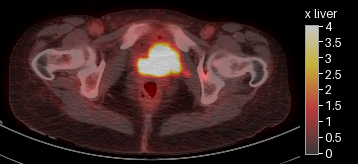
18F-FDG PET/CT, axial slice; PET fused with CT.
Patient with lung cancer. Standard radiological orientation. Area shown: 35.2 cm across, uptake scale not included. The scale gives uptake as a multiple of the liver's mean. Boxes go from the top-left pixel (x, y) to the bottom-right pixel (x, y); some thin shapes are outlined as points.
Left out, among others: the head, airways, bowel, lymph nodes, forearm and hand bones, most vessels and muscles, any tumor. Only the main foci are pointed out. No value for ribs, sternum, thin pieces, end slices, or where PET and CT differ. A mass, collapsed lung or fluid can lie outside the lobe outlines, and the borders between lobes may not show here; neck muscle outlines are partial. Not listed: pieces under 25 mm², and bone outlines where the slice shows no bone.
Pelvic level.
[{"structure": "urinary bladder", "location": "(131, 39) to (180, 68)", "uptake": "peak above 4 times the liver's mean, the top of the scale"}, {"structure": "left femoral artery", "location": "(208, 27) to (214, 34)"}, {"structure": "right femoral artery", "location": "(90, 24) to (96, 31)"}, {"structure": "left femoral vein", "location": "(200, 29) to (209, 38)"}, {"structure": "right femoral vein", "location": "(96, 27) to (100, 31)"}, {"structure": "left gluteus maximus", "location": "(163, 94) to (251, 134)", "uptake": "mean uptake 0.3 times the liver's"}, {"structure": "right gluteus maximus", "location": "(54, 90) to (129, 132)", "uptake": "mean uptake 0.3 times the liver's"}, {"structure": "left iliopsoas", "location": "(216, 35) to (241, 52)", "uptake": "mean uptake 0.3 times the liver's"}, {"structure": "right iliopsoas", "location": "(64, 29) to (86, 43)"}, {"structure": "left acetabulum and ischium", "location": "(197, 56) to (223, 104)", "uptake": "mean uptake 0.6 times the liver's"}, {"structure": "left superior pubic ramus", "location": "(177, 28) to (194, 51)"}, {"structure": "right acetabulum and ischium", "location": "(78, 61) to (104, 98)", "uptake": "mean uptake 0.8 times the liver's"}, {"structure": "right pubic bone", "location": "(121, 24) to (143, 48)"}, {"structure": "left femur", "location": "(207, 51) to (267, 86)", "uptake": "mean uptake 0.4 times the liver's"}, {"structure": "right femur", "location": "(32, 46) to (94, 79)", "uptake": "mean uptake 0.4 times the liver's"}]